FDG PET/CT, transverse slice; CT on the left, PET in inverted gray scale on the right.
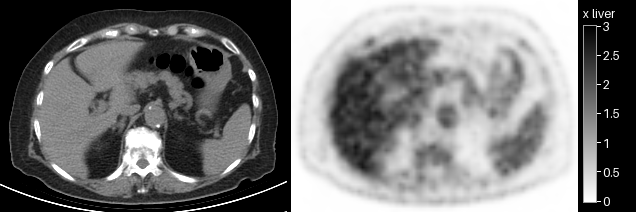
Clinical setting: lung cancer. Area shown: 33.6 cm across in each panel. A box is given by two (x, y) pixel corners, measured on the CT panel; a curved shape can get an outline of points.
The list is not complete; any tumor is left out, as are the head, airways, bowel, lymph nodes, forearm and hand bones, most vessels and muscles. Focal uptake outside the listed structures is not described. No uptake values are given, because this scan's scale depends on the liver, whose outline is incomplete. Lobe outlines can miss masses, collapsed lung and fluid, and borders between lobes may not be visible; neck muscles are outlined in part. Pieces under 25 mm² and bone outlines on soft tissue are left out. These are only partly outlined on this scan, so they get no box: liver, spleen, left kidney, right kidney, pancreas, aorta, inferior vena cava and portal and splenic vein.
The slice passes through the abdomen.
Left adrenal gland: (174, 113)-(181, 119). The right adrenal gland is at (112, 123)-(124, 132). The stomach is at (190, 46)-(231, 114). Left deep back muscles at (147, 175)-(187, 192). Right deep back muscles at (98, 176)-(139, 193). Vertebra: (124, 131)-(160, 176). The right ribs are at (67, 43)-(76, 51) and (44, 61)-(52, 73) and (37, 92)-(42, 104) and (34, 120)-(39, 139) and (52, 164)-(72, 180) and (107, 164)-(124, 179). Left ribs at (224, 39)-(238, 53) and (249, 70)-(255, 80) and (253, 95)-(257, 106) and (248, 124)-(254, 141) and (224, 160)-(240, 173) and (170, 172)-(195, 182).